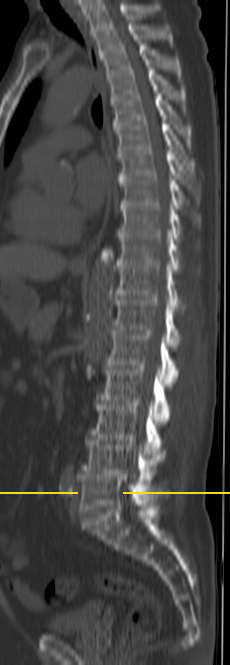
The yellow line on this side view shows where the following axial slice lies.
Level: L5.
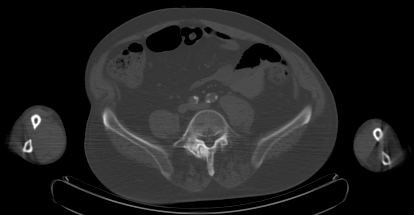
Transverse CT slice, bone window.
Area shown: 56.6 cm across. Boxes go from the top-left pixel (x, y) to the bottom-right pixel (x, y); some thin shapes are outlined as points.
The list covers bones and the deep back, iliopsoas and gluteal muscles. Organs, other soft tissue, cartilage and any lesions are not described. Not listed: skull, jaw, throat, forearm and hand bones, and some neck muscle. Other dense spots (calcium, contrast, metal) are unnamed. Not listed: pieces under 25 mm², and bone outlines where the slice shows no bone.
Labeled structures:
Part of L4: (197, 150) to (203, 156)
L5 vertebra: (173, 110) to (232, 175)
Left ilium: outline (309, 106) (309, 120) (275, 142) (256, 167) (252, 158) (259, 141) (291, 122)
Right ilium: outline (106, 108) (128, 132) (164, 150) (172, 169) (168, 178) (143, 148) (105, 126) (103, 113)
Left deep back muscles: (217, 154) to (249, 186)
Right deep back muscles: (174, 158) to (206, 190)
Left gluteus medius: (268, 132) to (302, 158)
Right gluteus medius: outline (109, 134) (140, 148) (151, 157) (155, 166) (150, 167) (122, 153) (111, 143)
Left psoas: (220, 96) to (251, 128)
Right psoas: (150, 111) to (178, 136)